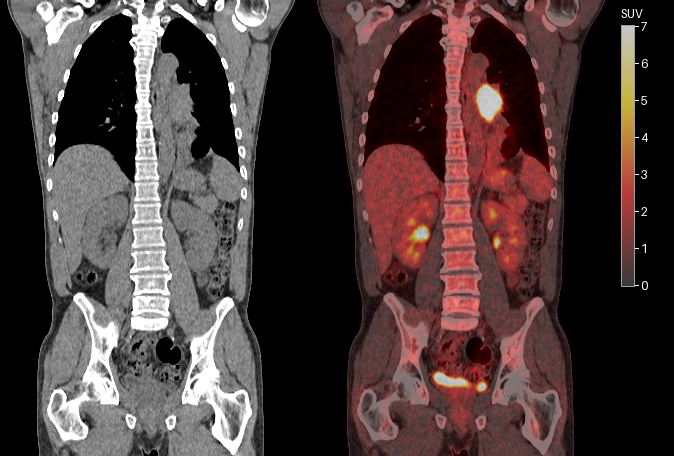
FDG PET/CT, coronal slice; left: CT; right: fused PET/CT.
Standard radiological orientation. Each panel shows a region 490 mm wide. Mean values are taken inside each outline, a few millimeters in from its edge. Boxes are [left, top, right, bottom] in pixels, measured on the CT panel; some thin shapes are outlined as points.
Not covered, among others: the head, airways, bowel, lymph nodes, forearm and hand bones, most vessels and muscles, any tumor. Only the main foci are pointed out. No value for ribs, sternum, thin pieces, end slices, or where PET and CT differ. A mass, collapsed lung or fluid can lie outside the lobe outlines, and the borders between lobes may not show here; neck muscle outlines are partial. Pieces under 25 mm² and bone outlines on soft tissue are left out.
The plane lies in the middle of the trunk.
| Structure | Location | Uptake |
|---|---|---|
| urinary bladder | [124, 373, 157, 386] | peak over SUV 7, where the scale ends |
| left kidney | [171, 201, 215, 269] | SUVmean about 2.2 |
| right kidney | [84, 195, 128, 267] | SUVmean about 2.2 |
| liver | [52, 144, 128, 273] | SUVmean about 1.7 |
| left lower lobe | [220, 154, 238, 170] | - |
| right lower lobe | [54, 81, 136, 181] | SUVmean about 0.4 |
| left upper lobe | [161, 19, 236, 157] | SUVmean about 0.4 |
| right upper lobe | [68, 15, 134, 85] | SUVmean about 0.4 |
| pancreas | [195, 195, 217, 213] | SUVmean about 1.9 |
| spleen | [210, 158, 240, 200] | SUVmean about 1.9 |
| stomach | [173, 169, 204, 190] | SUVmean about 2.2 |
| myocardium | [182, 137, 189, 142] | - |
| aorta | [157, 122, 173, 183] and [158, 54, 178, 97] | SUVmean about 1.4 |
| pulmonary artery | [176, 84, 184, 93] | - |
| left gluteus medius | [223, 310, 250, 384] | SUVmean about 0.6 |
| right gluteus medius | [49, 302, 81, 389] | SUVmean about 0.6 |
| left gluteus minimus | outline 218,334 222,336 223,361 234,381 234,387 230,387 227,384 216,365 213,349 215,338 | SUVmean about 0.7 |
| right gluteus minimus | outline 85,334 90,343 87,365 74,386 63,387 68,384 76,371 | SUVmean about 0.7 |
| left iliopsoas | outline 168,223 175,233 184,264 187,266 196,296 196,307 199,310 214,308 215,318 201,335 193,335 190,328 183,324 173,309 173,298 171,297 173,268 168,262 168,244 164,237 164,229 | SUVmean about 0.6 |
| right iliopsoas | [90, 229, 131, 322] | SUVmean about 0.7 |
| left ilium and acetabulum | outline 226,296 231,298 231,309 224,315 215,332 212,349 215,369 218,372 217,378 215,380 210,378 201,380 195,386 190,386 192,392 193,388 198,401 182,402 183,388 187,382 192,361 191,343 195,338 203,336 216,322 216,308 | SUVmean about 1.1 |
| left inferior pubic (ischiopubic) ramus | [165, 415, 175, 429] | SUVmean about 1.1 |
| right ilium and acetabulum | outline 76,293 81,293 89,302 92,308 93,322 98,327 106,328 111,325 112,344 107,359 118,396 116,404 102,402 100,398 104,393 104,388 97,382 84,380 84,373 91,357 92,342 84,313 73,299 | SUVmean about 1.1 |
| right inferior pubic (ischiopubic) ramus | [126, 413, 135, 427] | SUVmean about 1.0 |
| sacrum | [131, 317, 167, 329] | SUVmean about 1.6 |
| left clavicle | [197, 0, 206, 5] | - |
| right clavicle | [73, 0, 93, 7] and [60, 0, 64, 1] | - |
| left femur | [193, 377, 250, 453] | SUVmean about 0.5 |
| right femur | [48, 381, 103, 440] | SUVmean about 0.5 |
| left humerus | [234, 0, 267, 27] | SUVmean about 0.4 |
| right humerus | [37, 0, 53, 23] | SUVmean about 0.3 |
| left scapula | outline 226,9 228,11 231,11 235,18 241,24 245,24 246,27 244,31 238,31 232,22 232,13 229,12 228,14 227,12 226,14 and [215, 0, 223, 10] | SUVmean about 1.2 |
| right scapula | [46, 6, 82, 44] | SUVmean about 1.0 |
| vertebrae (parts of 17 levels) | [123, 0, 143, 8] and [153, 0, 163, 14] and [137, 9, 160, 31] and [135, 32, 156, 46] and [135, 47, 154, 61] and [135, 62, 152, 76] and [136, 77, 149, 91] and [136, 94, 149, 106] and [136, 109, 150, 123] and [136, 126, 153, 142] and [135, 143, 156, 159] and [135, 163, 157, 179] and [135, 182, 158, 200] and [132, 203, 160, 222] and [132, 227, 164, 247] and [130, 250, 167, 271] and [130, 274, 170, 294] and [131, 296, 168, 314] | SUVmean about 2.2 |
| right ribs | [116, 2, 119, 7] and [123, 9, 131, 16] and [89, 23, 99, 31] and [132, 24, 136, 35] and [130, 39, 133, 46] and [74, 45, 79, 57] and [63, 69, 68, 82] and [58, 92, 62, 100] and [51, 113, 57, 123] and [49, 135, 54, 145] and [49, 156, 52, 166] and [47, 180, 50, 190] and [53, 210, 57, 220] | - |
| left ribs | outline 171,6 179,6 180,8 184,9 184,12 190,15 196,23 190,22 187,18 185,18 177,10 174,10 and [162, 17, 168, 22] and [158, 30, 162, 35] and [206, 34, 215, 44] and [221, 58, 227, 68] and [229, 83, 234, 93] and [230, 103, 236, 115] and [235, 128, 240, 140] and [238, 146, 243, 159] and [240, 167, 246, 179] and [241, 190, 246, 198] and [238, 218, 242, 230] | - |
On PET there is increased uptake at [181, 212, 183, 215] and [183, 236, 189, 247], in or next to the left kidney (brightest of these: peak over SUV 7, where the scale ends). On PET there is increased uptake at [99, 225, 118, 241] and [99, 246, 102, 250], in or next to the right kidney (brightest of these: peak over SUV 7, where the scale ends).
An area of increased uptake lies in the chest, left of the midline, next to the left upper lobe and the aorta, covering [166, 83, 193, 123]; peak over SUV 7, where the scale ends.
There is increased uptake at [166, 383, 175, 391] (peak over SUV 7, where the scale ends).